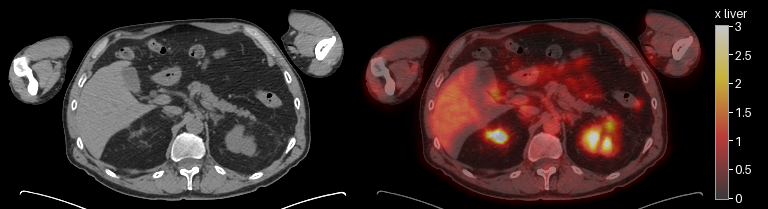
[18F]FDG PET/CT, axial view; CT on the left, PET fused with CT on the right.
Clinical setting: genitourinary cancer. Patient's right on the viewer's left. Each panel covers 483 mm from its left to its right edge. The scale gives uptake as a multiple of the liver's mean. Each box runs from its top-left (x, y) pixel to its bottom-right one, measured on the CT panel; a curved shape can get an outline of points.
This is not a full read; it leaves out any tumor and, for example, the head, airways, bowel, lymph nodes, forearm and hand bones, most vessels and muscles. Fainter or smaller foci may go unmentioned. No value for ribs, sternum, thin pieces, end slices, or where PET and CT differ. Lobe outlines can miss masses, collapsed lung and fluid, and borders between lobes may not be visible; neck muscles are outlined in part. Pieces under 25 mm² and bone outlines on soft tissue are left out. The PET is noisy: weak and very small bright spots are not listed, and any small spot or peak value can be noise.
Abdominal level.
The left adrenal gland is at (209, 113) to (221, 125). Right adrenal gland at (165, 113) to (172, 116). The gallbladder is at (121, 68) to (139, 91), mean uptake 0.5 times the liver's. Left kidney, (225, 126) to (254, 155), mean uptake 2.3 times the liver's. Liver, (76, 61) to (154, 158), mean uptake on this slice 1.0 times the whole liver's mean. The pancreas is at outline (192, 82) (207, 85) (219, 100) (242, 108) (253, 116) (254, 120) (233, 112) (222, 111) (204, 100) (199, 93) (190, 93) (188, 85), mean uptake 0.7 times the liver's. Stomach, (158, 66) to (180, 84), mean uptake 1.0 times the liver's. Aorta (186, 117) to (202, 133): mean uptake 1.1 times the liver's. Inferior vena cava (163, 106) to (180, 114): mean uptake 1.0 times the liver's. Portal and splenic vein, (153, 94) to (169, 104) and (200, 100) to (213, 111), mean uptake 0.8 times the liver's. Left deep back muscles, (194, 170) to (239, 191), mean uptake 0.4 times the liver's. The right deep back muscles are at (135, 174) to (185, 191), mean uptake 0.4 times the liver's. Left humerus (315, 36) to (335, 59): mean uptake 0.4 times the liver's. Right humerus, (14, 57) to (37, 95), mean uptake 0.2 times the liver's. Vertebra (171, 134) to (204, 160) and outline (194, 167) (197, 167) (198, 171) (192, 175) (191, 189) (188, 189) (188, 179) (185, 174) (180, 172) (180, 170) (185, 169) (188, 171): mean uptake 0.7 times the liver's. Right ribs: (78, 75) to (85, 86) and (72, 100) to (76, 109) and (77, 138) to (82, 148) and (106, 170) to (118, 178) and (153, 171) to (163, 177). Left ribs: (284, 71) to (290, 82) and (295, 98) to (299, 108) and (285, 138) to (294, 153) and (215, 166) to (224, 173) and (249, 173) to (261, 178).
On PET there is increased uptake at (229, 131) to (241, 148) and (246, 138) to (253, 149), in or next to the left kidney (brightest of these: peak above 3 times the liver's mean, the top of the scale).
Further areas of uptake in the abdomen or pelvis: (130, 130) to (149, 142) and (251, 123) to (254, 128); brightest of these: peak above 3 times the liver's mean, the top of the scale.